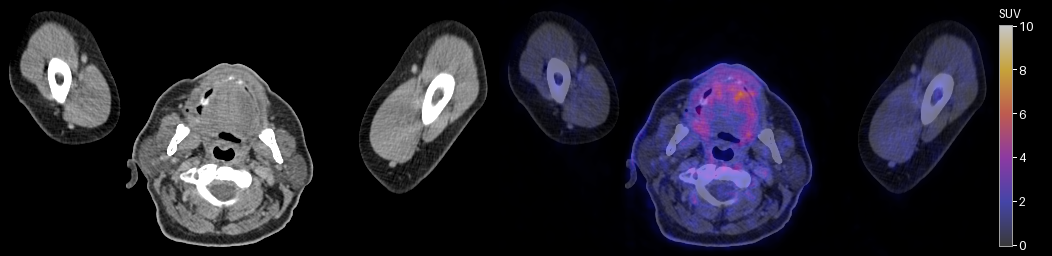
[18F]FDG PET/CT, axial slice; CT on the left, PET fused with CT on the right.
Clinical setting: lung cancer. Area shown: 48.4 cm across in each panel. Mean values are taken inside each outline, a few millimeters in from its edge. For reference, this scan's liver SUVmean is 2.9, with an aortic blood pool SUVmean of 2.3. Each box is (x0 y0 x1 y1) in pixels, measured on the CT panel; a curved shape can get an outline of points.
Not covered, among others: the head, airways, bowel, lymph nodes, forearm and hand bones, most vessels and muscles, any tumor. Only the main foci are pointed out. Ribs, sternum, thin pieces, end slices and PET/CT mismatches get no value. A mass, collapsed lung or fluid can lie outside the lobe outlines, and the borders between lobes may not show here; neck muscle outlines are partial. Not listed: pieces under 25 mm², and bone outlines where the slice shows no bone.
Level of the upper cervical spine.
| Structure | Location | Uptake |
|---|---|---|
| left humerus | (422 72 454 125) | SUVmean 1.3 |
| right humerus | (48 57 70 102) | SUVmean 1.1 |
| cervical vertebrae (parts of two levels) | outline 209,164 214,165 214,176 204,187 211,196 222,202 219,206 205,198 197,184 183,180 180,176 194,168 196,170 193,178 197,181 198,170 and (217 167 241 183) and (245 173 250 186) | - |
A focus of increased uptake lies at the level of the upper neck, over 4 cm in front of the spine, at (227 84 256 119); peak SUV 6.9 in this picture. A focus of increased uptake lies at the level of the upper neck, over 4 cm in front of the spine, near the midline, at (215 84 223 98); peak SUV 5.0 in this picture. There is a focus of increased uptake at the level of the upper neck, right of the midline, in front of the spine (peak SUV 4.6 in this picture), at (196 120 207 133).